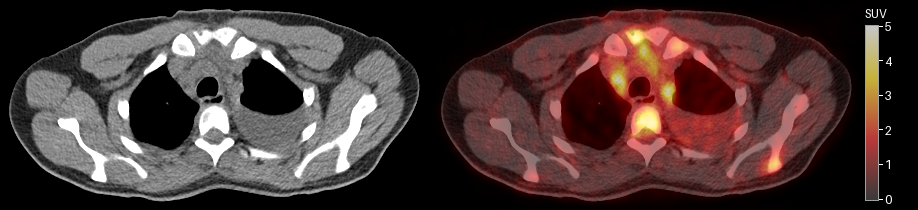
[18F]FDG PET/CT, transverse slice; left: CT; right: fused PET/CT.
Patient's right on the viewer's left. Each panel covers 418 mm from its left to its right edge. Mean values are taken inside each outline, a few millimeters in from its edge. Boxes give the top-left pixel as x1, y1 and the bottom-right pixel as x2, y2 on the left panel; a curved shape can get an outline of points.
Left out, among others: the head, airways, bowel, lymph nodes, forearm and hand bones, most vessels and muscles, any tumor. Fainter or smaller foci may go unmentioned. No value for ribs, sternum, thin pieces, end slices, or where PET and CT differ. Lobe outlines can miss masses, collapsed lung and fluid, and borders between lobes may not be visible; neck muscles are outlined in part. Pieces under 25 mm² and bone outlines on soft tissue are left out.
Chest.
The left upper lobe is at x1=244 y1=60 x2=295 y2=93, SUVmean 0.9. Right upper lobe x1=130 y1=67 x2=197 y2=147: SUVmean 0.6. The left deep back muscles are at x1=221 y1=150 x2=251 y2=172, SUVmean 0.7. Right deep back muscles x1=176 y1=148 x2=211 y2=172: SUVmean 0.7. The left clavicle is at x1=232 y1=37 x2=255 y2=58, SUVmean 2.3. The right clavicle is at x1=172 y1=34 x2=194 y2=55, SUVmean 1.6. Left scapula, outline 364,95 373,96 375,107 362,118 347,149 347,167 336,171 337,149 334,147 314,156 297,175 308,155 347,130 352,110, SUVmean 1.2. Right scapula, outline 62,118 76,120 79,136 90,149 107,156 110,153 126,158 130,156 147,174 142,177 123,160 112,159 111,163 110,160 105,163 106,179 93,178 96,169 93,158 70,131 59,125, SUVmean 0.7. Sternum at x1=192 y1=27 x2=237 y2=45. Vertebra x1=199 y1=107 x2=229 y2=134 and x1=194 y1=139 x2=233 y2=161: SUVmean 3.5. Right ribs at x1=144 y1=56 x2=165 y2=75 and x1=119 y1=102 x2=128 y2=118 and x1=122 y1=137 x2=142 y2=152. Left ribs: x1=263 y1=51 x2=285 y2=72 and x1=304 y1=90 x2=312 y2=104 and x1=301 y1=124 x2=314 y2=141 and x1=249 y1=148 x2=279 y2=158.
A focus of increased uptake lies in the chest, right of the midline, next to the right upper lobe, at x1=179 y1=68 x2=192 y2=90; peak SUV 4.8 in this picture. There is a focus of increased uptake in the chest, left of the midline (peak SUV 4.6 in this picture), at x1=230 y1=84 x2=241 y2=99. A focus of increased uptake lies in the chest, near the midline, next to the sternum, at x1=206 y1=40 x2=218 y2=59; peak SUV 4.5 in this picture. Focal uptake in the sternum, at x1=202 y1=34 x2=207 y2=40: peak SUV 4.3 in this picture.